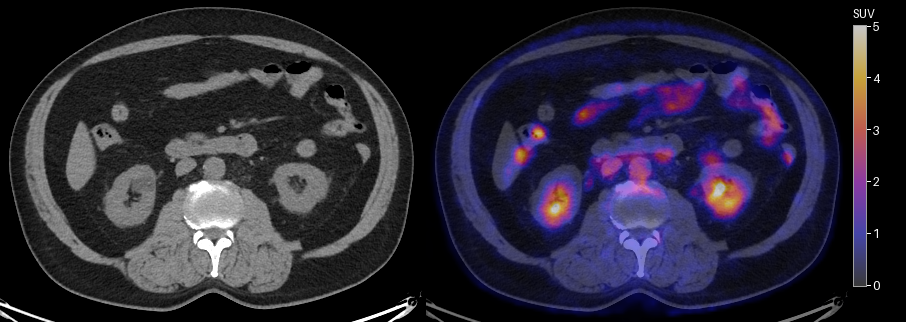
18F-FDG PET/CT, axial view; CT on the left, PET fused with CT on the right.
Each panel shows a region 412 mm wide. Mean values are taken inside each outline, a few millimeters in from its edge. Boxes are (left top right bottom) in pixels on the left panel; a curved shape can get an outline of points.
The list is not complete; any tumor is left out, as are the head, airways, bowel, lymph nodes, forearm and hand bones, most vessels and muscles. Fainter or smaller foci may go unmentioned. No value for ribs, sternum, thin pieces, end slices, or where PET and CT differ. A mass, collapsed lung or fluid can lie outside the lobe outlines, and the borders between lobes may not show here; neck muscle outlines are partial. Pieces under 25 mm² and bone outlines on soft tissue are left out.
The slice passes through the abdomen.
Anatomy and uptake:
- Left kidney: (273 163 327 213); SUVmean about 2.4
- Right kidney: (104 165 155 225)
- Liver: (65 122 95 190)
- Pancreas: (187 132 204 139)
- Aorta: (202 157 224 178); SUVmean about 2.2
- Inferior vena cava: (175 159 195 174); SUVmean about 2.2
- Left deep back muscles: (222 242 287 287); SUVmean about 0.6
- Right deep back muscles: (132 246 208 288); SUVmean about 0.6
- Left psoas: (242 192 269 231); SUVmean about 0.5
- Right psoas: (155 192 182 235); SUVmean about 0.5
- Vertebrae (parts of two levels): (191 182 207 190) and (205 223 229 226) and (194 231 201 241) and outline 222,238 229,240 230,243 221,249 217,259 217,275 212,276 212,258 206,249 198,246 198,242 208,240 215,246
Increased uptake in or close to the left kidney lies at (285 182 300 198) and (299 200 306 205); highest among them: peak over SUV 5, where the scale ends. On PET there is increased uptake at (124 202 135 214), in or next to the right kidney (peak over SUV 5, where the scale ends).